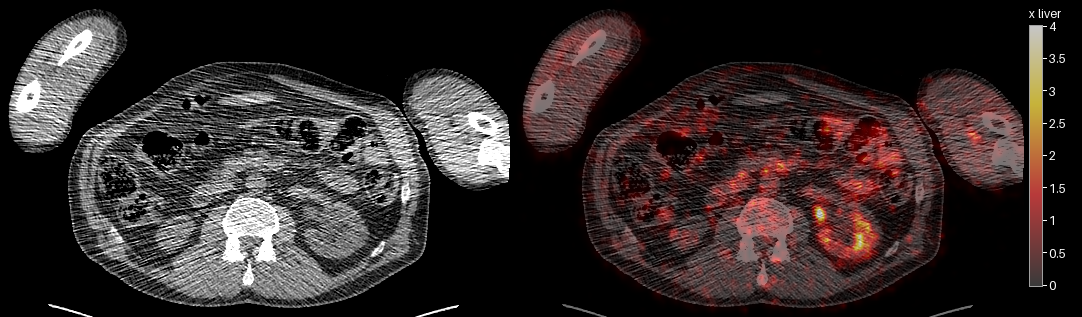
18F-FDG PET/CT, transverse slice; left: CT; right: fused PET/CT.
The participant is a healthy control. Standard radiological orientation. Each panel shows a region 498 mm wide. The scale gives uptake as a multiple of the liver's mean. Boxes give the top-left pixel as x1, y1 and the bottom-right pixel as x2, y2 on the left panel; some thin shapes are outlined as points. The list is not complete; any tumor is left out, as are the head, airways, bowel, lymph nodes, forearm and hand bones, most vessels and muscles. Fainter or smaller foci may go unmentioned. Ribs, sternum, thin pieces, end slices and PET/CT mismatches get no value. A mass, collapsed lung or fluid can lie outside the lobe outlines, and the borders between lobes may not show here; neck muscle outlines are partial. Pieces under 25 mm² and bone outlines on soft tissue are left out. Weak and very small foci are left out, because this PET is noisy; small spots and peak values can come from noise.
Abdominal level.
Structures:
Left kidney: x1=306 y1=202 x2=368 y2=258; about 1.4 x liver
Right kidney: x1=154 y1=215 x2=195 y2=251
Liver: x1=217 y1=92 x2=276 y2=106
Pancreas: x1=217 y1=158 x2=244 y2=175; about 0.4 x liver
Aorta: x1=245 y1=173 x2=266 y2=194; about 0.7 x liver
IVC: x1=219 y1=179 x2=232 y2=191
Left paraspinal muscles: x1=258 y1=256 x2=326 y2=296; about 0.2 x liver
Right paraspinal muscles: x1=172 y1=256 x2=241 y2=295; about 0.2 x liver
Left psoas muscle: x1=278 y1=208 x2=292 y2=241; about 0.2 x liver
Right psoas muscle: x1=201 y1=207 x2=221 y2=243; about 0.2 x liver
Vertebrae (parts of two levels): x1=222 y1=197 x2=277 y2=260 and x1=232 y1=250 x2=241 y2=260 and x1=258 y1=250 x2=268 y2=260 and x1=242 y1=265 x2=252 y2=284; about 0.7 x liver
Left rib: x1=372 y1=242 x2=385 y2=255
Increased uptake in or close to the left kidney lies at x1=309 y1=238 x2=314 y2=242, x1=339 y1=233 x2=354 y2=250 and x1=343 y1=221 x2=355 y2=232; brightest of these: up to 3.9 x liver.
Further areas of uptake in the abdomen or pelvis: x1=301 y1=207 x2=310 y2=222; peak above the display maximum of 4 x liver.